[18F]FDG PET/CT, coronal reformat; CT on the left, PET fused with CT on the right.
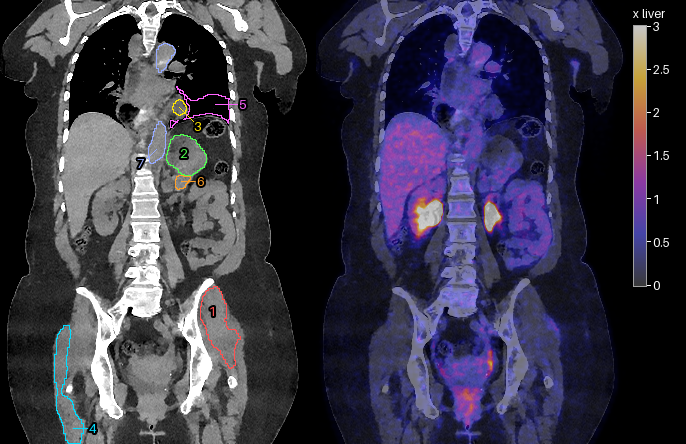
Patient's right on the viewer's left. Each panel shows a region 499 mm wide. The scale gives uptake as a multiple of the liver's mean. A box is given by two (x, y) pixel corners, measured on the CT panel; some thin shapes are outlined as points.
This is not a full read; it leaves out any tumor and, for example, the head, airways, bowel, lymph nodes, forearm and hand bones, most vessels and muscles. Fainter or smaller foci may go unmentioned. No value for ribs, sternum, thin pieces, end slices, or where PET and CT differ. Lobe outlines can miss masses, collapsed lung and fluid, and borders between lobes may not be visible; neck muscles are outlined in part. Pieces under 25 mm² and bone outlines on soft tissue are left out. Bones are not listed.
The plane lies in the middle of the trunk.
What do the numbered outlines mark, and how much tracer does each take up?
1: left gluteus medius, mean uptake 0.2 times the liver's
2: stomach, mean uptake 0.4 times the liver's
3: myocardium
4: right gluteus maximus, mean uptake 0.2 times the liver's
5: left lower lobe, mean uptake 0.2 times the liver's
6: pancreas, mean uptake 0.7 times the liver's
7: aorta, mean uptake 0.8 times the liver's
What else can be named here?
Left adrenal gland: (163, 169)-(169, 175)
Right adrenal gland: (126, 163)-(128, 169)
Left kidney: (162, 180)-(171, 190)
Right kidney: (92, 176)-(129, 234); mean uptake 2.2 times the liver's
Liver: (63, 111)-(132, 235); here 1.0 times the whole liver's mean
Right lower lobe: (68, 65)-(127, 123) and (119, 104)-(131, 110); mean uptake 0.2 times the liver's
Right middle lobe: (70, 75)-(96, 92)
Left upper lobe: (158, 14)-(229, 99); mean uptake 0.2 times the liver's
Right upper lobe: (71, 14)-(139, 78); mean uptake 0.2 times the liver's
Left atrium: (137, 85)-(160, 102)
Pulmonary artery: (169, 61)-(181, 72); mean uptake 0.8 times the liver's
Right deep back muscles: (131, 0)-(138, 3)
Left gluteus maximus: (220, 391)-(244, 440) and (230, 340)-(243, 374); mean uptake 0.2 times the liver's
Right gluteus medius: (67, 295)-(92, 370); mean uptake 0.1 times the liver's
Left gluteus minimus: (206, 341)-(215, 354)
Right gluteus minimus: (86, 355)-(90, 364) and (91, 339)-(93, 345)
Left psoas: (161, 220)-(181, 285); mean uptake 0.2 times the liver's
Left iliacus: (183, 293)-(193, 309)
Right psoas: (111, 209)-(130, 274); mean uptake 0.1 times the liver's
Right iliacus: (96, 295)-(107, 309)
On PET there is increased uptake at (98, 199)-(126, 232), in or next to the right kidney (peak above 3 times the liver's mean, the top of the scale).
Further areas of uptake in the abdomen or pelvis: (168, 201)-(184, 230); peak above 3 times the liver's mean, the top of the scale.